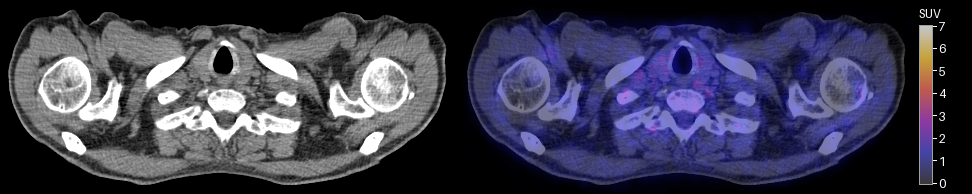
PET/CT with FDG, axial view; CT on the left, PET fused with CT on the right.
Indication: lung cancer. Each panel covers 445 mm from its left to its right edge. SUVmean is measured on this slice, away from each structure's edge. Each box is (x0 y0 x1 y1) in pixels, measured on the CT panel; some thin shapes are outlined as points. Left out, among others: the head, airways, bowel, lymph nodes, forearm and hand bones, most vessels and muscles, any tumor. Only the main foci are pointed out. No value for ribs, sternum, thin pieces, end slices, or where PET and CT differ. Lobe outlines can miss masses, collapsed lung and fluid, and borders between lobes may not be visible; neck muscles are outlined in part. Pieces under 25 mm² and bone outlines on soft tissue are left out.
Level of the thoracic inlet.
On this slice:
- Left thyroid lobe: (241 61 249 76)
- Right thyroid lobe: (199 61 209 81)
- Left deep back muscles: (232 132 262 159); SUVmean 0.9
- Right deep back muscles: (186 130 217 156); SUVmean 0.9
- Left clavicle: (256 53 296 79); SUVmean 1.0
- Right clavicle: (147 56 185 87); SUVmean 1.1
- Left humerus: (361 58 412 111); SUVmean 0.7
- Right humerus: (39 57 90 112); SUVmean 0.6
- Left scapula: (329 86 377 118) and (361 132 382 154); SUVmean 0.9
- Right scapula: (74 83 119 121) and (62 132 84 154); SUVmean 0.9
- Vertebrae (parts of two levels): (208 89 245 111) and (186 110 216 129) and (237 115 263 134) and (211 123 242 145); SUVmean 1.7
- Right ribs: (158 92 177 103) and (157 105 200 128)
- Left ribs: (275 92 294 105) and (255 112 299 132)